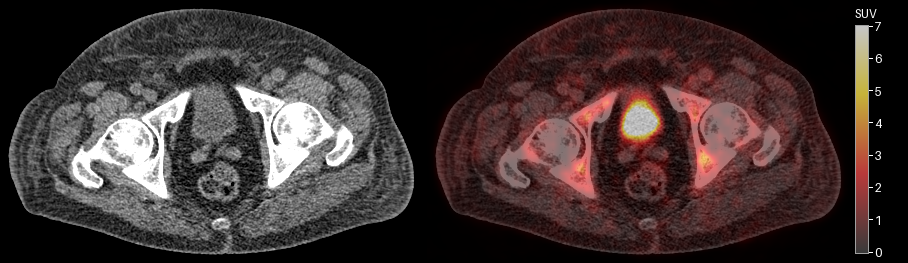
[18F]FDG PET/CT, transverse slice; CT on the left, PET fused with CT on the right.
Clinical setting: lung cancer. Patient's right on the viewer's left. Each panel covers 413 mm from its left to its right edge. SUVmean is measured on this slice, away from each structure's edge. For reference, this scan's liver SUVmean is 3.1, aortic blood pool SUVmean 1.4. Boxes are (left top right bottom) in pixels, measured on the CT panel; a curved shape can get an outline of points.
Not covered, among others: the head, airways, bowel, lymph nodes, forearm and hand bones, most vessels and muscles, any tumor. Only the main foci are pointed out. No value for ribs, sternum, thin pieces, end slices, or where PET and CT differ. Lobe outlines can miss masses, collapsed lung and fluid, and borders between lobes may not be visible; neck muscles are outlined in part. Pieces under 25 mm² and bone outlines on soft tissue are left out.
Pelvis.
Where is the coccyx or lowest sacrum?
At (214 217 227 226).
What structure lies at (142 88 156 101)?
Right femoral vein.
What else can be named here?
Right iliopsoas: (97 91 130 112); SUVmean 0.6
Right femur: (71 117 152 187); SUVmean 0.8
Right gluteus maximus: outline 66,187 89,193 125,193 145,204 178,211 198,228 199,235 188,238 145,229 115,213 69,196; SUVmean 0.5
Left gluteus maximus: (246 162 370 233); SUVmean 0.6
Right acetabulum, superior pubic ramus and ischium: outline 190,90 184,112 176,121 170,122 162,134 162,179 167,193 163,198 129,178 123,168 138,164 148,156 151,148 152,154 157,146 156,134 142,117 183,91; SUVmean 2.2
Left femoral artery: (273 68 285 81)
Right gluteus medius: (49 142 68 169); SUVmean 0.5
Left femur: (273 101 353 165); SUVmean 0.9
Left femoral vein: (260 74 275 89)
Right femoral artery: (129 82 141 95)
Left iliopsoas: (285 73 322 99); SUVmean 0.7
Urinary bladder: (192 86 236 141); peak above SUV 7, the top of the scale
Left acetabulum, superior pubic ramus and ischium: outline 236,85 282,100 282,109 273,114 270,123 273,138 277,139 276,134 286,145 307,151 306,158 275,187 268,186 270,151 263,119 243,104 234,87; SUVmean 2.0
On PET there is increased uptake at (195 102 231 137), in or next to the urinary bladder (peak above SUV 7, the top of the scale).